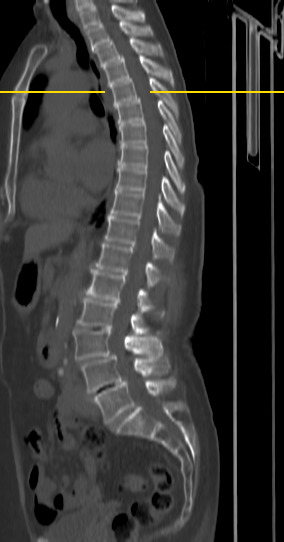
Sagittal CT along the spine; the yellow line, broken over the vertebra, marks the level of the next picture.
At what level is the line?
Level: T5.
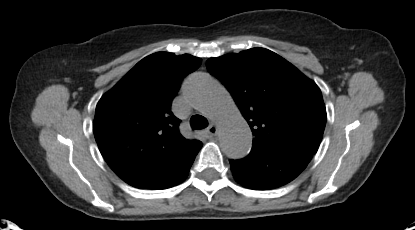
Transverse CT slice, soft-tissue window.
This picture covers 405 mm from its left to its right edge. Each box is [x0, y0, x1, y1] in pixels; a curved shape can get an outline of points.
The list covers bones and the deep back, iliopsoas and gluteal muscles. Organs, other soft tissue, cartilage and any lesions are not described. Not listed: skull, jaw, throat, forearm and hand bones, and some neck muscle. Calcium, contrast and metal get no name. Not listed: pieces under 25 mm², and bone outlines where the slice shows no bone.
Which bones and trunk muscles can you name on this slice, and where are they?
T5 at [196, 142, 223, 172] and [193, 180, 225, 198]. Left rib 2 at [251, 43, 274, 51]. Left rib 3: [315, 78, 328, 94]. The left rib 4 is at [326, 104, 333, 123]. Left rib 5 at [312, 140, 327, 167]. Left rib 6: outline 226,169 226,178 242,189 257,192 287,189 275,196 246,195 228,185 225,178. Right rib 2 at [151, 48, 162, 52]. The right rib 3 is at [88, 93, 100, 112]. The right rib 4 is at [84, 121, 91, 138]. Right rib 5: [91, 148, 103, 169]. The right rib 6 is at outline 192,171 194,175 191,182 171,196 142,197 133,195 126,189 139,191 170,189 185,183 191,177. Sternum at [193, 43, 221, 56]. Left scapula at outline 355,121 358,121 358,124 348,134 348,149 342,156 334,175 333,183 336,187 335,189 323,192 309,200 309,196 319,191 331,177 340,157 346,149 346,127. Right scapula at outline 59,135 71,141 73,164 98,197 112,206 111,210 93,203 93,194 71,165 69,147 58,139. The left paraspinal muscles are at [214, 189, 245, 207]. Right paraspinal muscles: [176, 189, 205, 207].